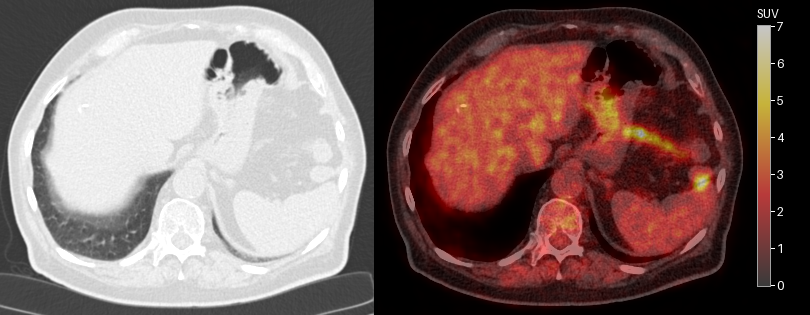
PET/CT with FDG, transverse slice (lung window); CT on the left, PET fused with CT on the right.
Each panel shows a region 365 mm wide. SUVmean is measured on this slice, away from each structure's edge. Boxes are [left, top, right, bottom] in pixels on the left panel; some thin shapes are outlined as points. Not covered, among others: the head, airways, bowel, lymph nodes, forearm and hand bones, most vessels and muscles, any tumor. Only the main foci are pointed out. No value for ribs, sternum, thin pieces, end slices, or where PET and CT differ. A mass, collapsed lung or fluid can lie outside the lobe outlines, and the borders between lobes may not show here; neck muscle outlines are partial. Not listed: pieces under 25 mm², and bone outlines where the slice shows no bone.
Lower chest and upper abdomen.
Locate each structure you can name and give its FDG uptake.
Outlined structures:
Liver: [48, 40, 217, 209]; mean SUV 2.8
Lower lobe of the left lung: outline 213,214 218,229 228,244 256,258 268,258 266,261 245,261 233,255 213,229
Lower lobe of the right lung: outline 58,94 49,146 43,161 55,189 70,207 85,211 111,210 124,203 145,174 168,168 172,170 155,197 151,223 143,240 117,260 99,260 64,249 56,243 42,218 33,192 31,148 45,108; mean SUV 0.5, well below the liver
Spleen: [233, 182, 335, 255]; mean SUV 2.2 away from the focus, below the liver
Stomach with its contents: [196, 40, 264, 173]; mean SUV 2.3; within 1 cm of its outline or inside it: peak above the display maximum of SUV 7
Aorta: [173, 168, 204, 198]; mean SUV 1.9, below the liver
IVC: [142, 154, 163, 167]
Left paraspinal muscles: [187, 259, 240, 286]; mean SUV 1.5
Right paraspinal muscles: [118, 261, 175, 283]; mean SUV 1.9
Vertebrae (parts of two levels): [153, 199, 204, 266] and [179, 271, 183, 278]; mean SUV 2.7
Right ribs: [44, 79, 64, 104] and [25, 131, 34, 155] and [28, 188, 37, 210] and [122, 239, 156, 265] and [58, 248, 94, 266]
Left ribs: [312, 74, 324, 95] and [336, 122, 343, 140] and [339, 170, 346, 192] and [302, 230, 326, 253] and [242, 265, 264, 272]
There is a focus of increased uptake in the lower chest or upper abdomen, left of the midline (peak above the display maximum of SUV 7), at [262, 129, 280, 141]. Focal uptake at the edge of the spleen, at [317, 176, 330, 189]: SUV up to 6.9 here.